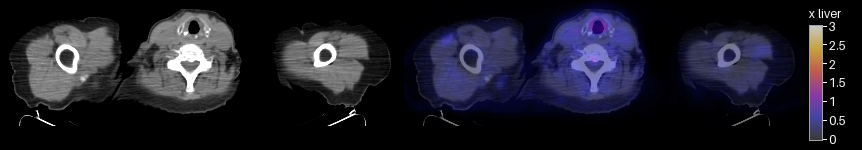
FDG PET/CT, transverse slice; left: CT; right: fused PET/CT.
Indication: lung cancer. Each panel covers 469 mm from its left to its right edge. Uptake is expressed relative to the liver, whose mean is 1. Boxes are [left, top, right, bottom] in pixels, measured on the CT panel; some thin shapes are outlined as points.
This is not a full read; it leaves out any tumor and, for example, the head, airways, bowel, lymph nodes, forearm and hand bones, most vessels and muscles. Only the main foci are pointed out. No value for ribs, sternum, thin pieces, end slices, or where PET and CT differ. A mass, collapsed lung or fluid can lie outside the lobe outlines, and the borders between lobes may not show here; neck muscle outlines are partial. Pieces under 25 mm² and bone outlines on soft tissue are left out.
The slice passes through the middle of the neck.
Structures:
Left paraspinal muscles (part): [196, 76, 213, 93]; about 0.4 x liver
Right paraspinal muscles (part): [163, 74, 181, 92]; about 0.4 x liver
Left humerus: [314, 43, 336, 66]; about 0.3 x liver
Right humerus: [55, 43, 77, 72]; about 0.2 x liver
Cervical vertebrae (parts of two levels): [182, 44, 198, 51] and outline 181,48 188,52 200,50 204,58 212,56 210,66 196,74 192,82 193,89 190,91 186,90 187,80 182,73 168,67 168,62 178,56 172,50